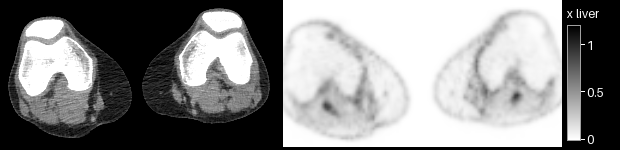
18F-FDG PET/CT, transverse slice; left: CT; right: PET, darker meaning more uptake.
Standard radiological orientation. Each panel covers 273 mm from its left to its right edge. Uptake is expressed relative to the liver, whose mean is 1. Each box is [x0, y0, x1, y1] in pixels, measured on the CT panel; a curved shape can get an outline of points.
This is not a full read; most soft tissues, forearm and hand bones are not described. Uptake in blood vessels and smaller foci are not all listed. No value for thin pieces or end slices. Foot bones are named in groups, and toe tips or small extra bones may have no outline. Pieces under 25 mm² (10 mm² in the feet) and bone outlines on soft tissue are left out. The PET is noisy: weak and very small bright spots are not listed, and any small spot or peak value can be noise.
At or near the knees.
Structures:
Left femur: [179, 30, 252, 86]; mean uptake 0.2 times the liver's
Right femur: [18, 36, 92, 95]; mean uptake 0.1 times the liver's
Left patella: [203, 12, 240, 32]; mean uptake 0.2 times the liver's
Right patella: [26, 20, 62, 39]; mean uptake 0.2 times the liver's